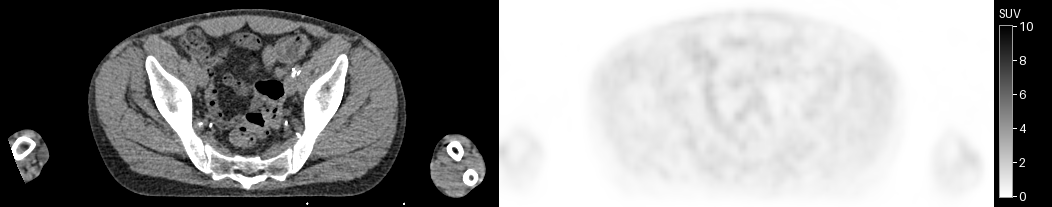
[18F]FDG PET/CT, axial view; left: CT; right: PET, darker meaning more uptake.
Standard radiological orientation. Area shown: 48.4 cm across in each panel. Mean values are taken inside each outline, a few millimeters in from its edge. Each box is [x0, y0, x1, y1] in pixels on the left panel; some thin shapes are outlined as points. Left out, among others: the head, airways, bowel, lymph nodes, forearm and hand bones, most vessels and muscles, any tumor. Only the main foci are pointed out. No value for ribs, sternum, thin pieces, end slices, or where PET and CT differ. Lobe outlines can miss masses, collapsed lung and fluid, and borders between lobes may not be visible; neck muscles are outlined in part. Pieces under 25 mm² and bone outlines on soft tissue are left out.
The slice passes through the pelvis.
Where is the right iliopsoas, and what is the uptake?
At [145, 38, 194, 87]; SUVmean 0.8.
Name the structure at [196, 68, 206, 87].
Right iliac vein.
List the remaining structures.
Left external iliac artery: [292, 65, 300, 76]
Right gluteus maximus: outline 105,123 139,148 197,169 208,179 208,184 135,170 110,141; SUVmean 0.7
Left ilium: outline 343,54 348,65 340,102 315,137 305,162 298,170 292,171 293,148 298,135 306,130 304,98 307,89; SUVmean 1.1
Left external iliac vein: [284, 74, 295, 94]
Sacrum: [206, 145, 291, 187]; SUVmean 1.1
Left gluteus medius: [321, 54, 392, 153]; SUVmean 1.0
Left gluteus minimus: [333, 54, 365, 125]; SUVmean 1.1
Right gluteus minimus: outline 133,51 140,55 144,93 166,125 150,119 130,96 127,66; SUVmean 0.9
Right deep back muscles: [224, 180, 232, 184]
Left iliopsoas: [298, 35, 346, 88]; SUVmean 0.8
Left gluteus maximus: outline 386,135 380,158 362,173 349,178 321,179 305,184 296,182 302,172 329,160 357,154; SUVmean 0.7
Right gluteus medius: outline 113,57 120,58 123,63 126,101 145,122 171,138 177,145 172,150 162,150 124,136 104,121 96,101 96,82 104,63; SUVmean 0.9
Right ilium: outline 150,55 164,71 188,89 191,127 203,145 205,165 196,167 178,132 159,111 145,68 145,60; SUVmean 1.1
Right external iliac artery: [190, 57, 198, 68]